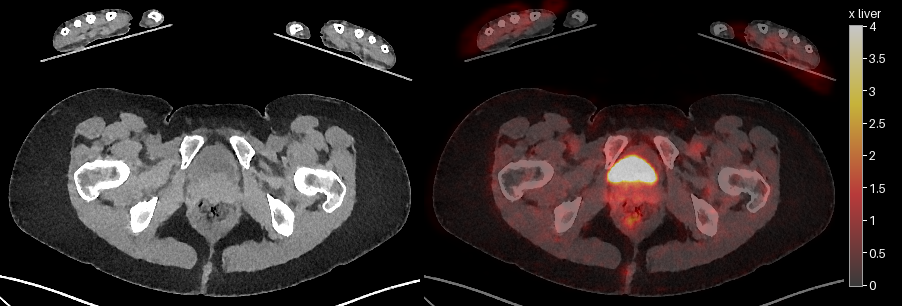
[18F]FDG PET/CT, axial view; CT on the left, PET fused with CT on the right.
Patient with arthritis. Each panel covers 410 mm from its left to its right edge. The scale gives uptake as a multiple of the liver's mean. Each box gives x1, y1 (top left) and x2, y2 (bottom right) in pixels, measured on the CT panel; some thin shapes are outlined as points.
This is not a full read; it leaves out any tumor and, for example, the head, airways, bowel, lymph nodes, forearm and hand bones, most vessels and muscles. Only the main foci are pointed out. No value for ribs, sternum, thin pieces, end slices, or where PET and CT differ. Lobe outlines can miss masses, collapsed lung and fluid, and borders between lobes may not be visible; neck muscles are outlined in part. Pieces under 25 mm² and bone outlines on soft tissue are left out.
Pelvic level.
Structures:
Urinary bladder: x1=190 y1=146 x2=238 y2=180; peak above 4 times the liver's mean, the top of the scale
Left femoral vein: x1=267 y1=137 x2=278 y2=149
Left gluteus maximus: outline 316,213 341,214 341,219 331,232 309,249 289,260 257,269 230,270 227,267 225,259 233,248 284,241; mean uptake 0.3 times the liver's
Right gluteus maximus: outline 78,199 109,208 128,233 142,239 181,245 191,251 191,263 188,266 158,263 121,249 85,223 76,210; mean uptake 0.3 times the liver's
Left iliopsoas: x1=287 y1=140 x2=317 y2=163; mean uptake 0.3 times the liver's
Right iliopsoas: x1=115 y1=137 x2=140 y2=158; mean uptake 0.3 times the liver's
Left ischium: x1=267 y1=193 x2=294 y2=235; mean uptake 0.5 times the liver's
Left pubic bone: x1=230 y1=136 x2=255 y2=167; mean uptake 0.7 times the liver's
Right ischium: x1=130 y1=196 x2=157 y2=232; mean uptake 0.4 times the liver's
Right pubic bone: x1=179 y1=136 x2=203 y2=169; mean uptake 0.9 times the liver's
Left femur: x1=294 y1=167 x2=345 y2=211; mean uptake 0.3 times the liver's
Right femur: x1=74 y1=159 x2=129 y2=200; mean uptake 0.3 times the liver's